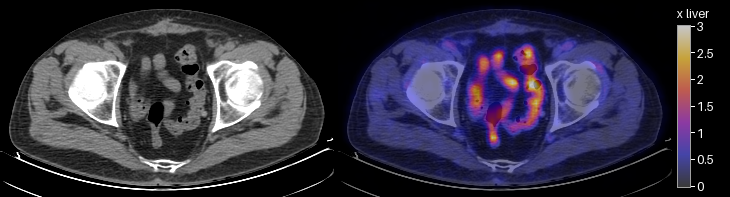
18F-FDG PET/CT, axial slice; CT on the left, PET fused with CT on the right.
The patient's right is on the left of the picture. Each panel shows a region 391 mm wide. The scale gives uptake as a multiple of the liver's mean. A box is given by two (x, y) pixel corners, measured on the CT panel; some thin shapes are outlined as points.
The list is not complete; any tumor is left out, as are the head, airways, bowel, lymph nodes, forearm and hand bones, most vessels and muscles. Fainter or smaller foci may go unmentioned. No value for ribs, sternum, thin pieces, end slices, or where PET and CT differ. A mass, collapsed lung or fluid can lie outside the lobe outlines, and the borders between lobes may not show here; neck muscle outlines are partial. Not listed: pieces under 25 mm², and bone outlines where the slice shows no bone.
Pelvis.
[{"structure": "left external iliac or femoral artery", "location": "(224, 42)-(234, 50)"}, {"structure": "right external iliac or femoral artery", "location": "(104, 42)-(114, 50)"}, {"structure": "left external iliac or femoral vein", "location": "(214, 46)-(224, 58)"}, {"structure": "right external iliac or femoral vein", "location": "(113, 48)-(123, 60)"}, {"structure": "left gluteus maximus", "location": "outline (295, 118) (298, 120) (297, 129) (283, 142) (248, 150) (205, 168) (192, 167) (193, 161) (199, 155) (224, 139)", "uptake": "mean uptake 0.3 times the liver's"}, {"structure": "right gluteus maximus", "location": "outline (37, 118) (109, 138) (120, 144) (140, 165) (130, 168) (84, 149) (42, 142) (33, 133) (33, 124)", "uptake": "mean uptake 0.3 times the liver's"}, {"structure": "left gluteus medius", "location": "(265, 80)-(300, 125)", "uptake": "mean uptake 0.4 times the liver's"}, {"structure": "right gluteus medius", "location": "(29, 72)-(55, 117)", "uptake": "mean uptake 0.5 times the liver's"}, {"structure": "left gluteus minimus", "location": "outline (279, 71) (284, 75) (283, 91) (275, 105) (265, 115) (259, 117) (257, 112) (269, 97)", "uptake": "mean uptake 0.4 times the liver's"}, {"structure": "right gluteus minimus", "location": "(52, 81)-(78, 112)", "uptake": "mean uptake 0.4 times the liver's"}, {"structure": "left iliopsoas", "location": "(224, 44)-(268, 61)", "uptake": "mean uptake 0.4 times the liver's"}, {"structure": "right iliopsoas", "location": "(66, 42)-(110, 60)", "uptake": "mean uptake 0.5 times the liver's"}, {"structure": "left ilium and acetabulum", "location": "(208, 61)-(259, 131)", "uptake": "mean uptake 0.4 times the liver's"}, {"structure": "right ilium and acetabulum", "location": "(70, 61)-(125, 125)", "uptake": "mean uptake 0.3 times the liver's"}, {"structure": "sacrum", "location": "(140, 158)-(187, 171)"}, {"structure": "left femur", "location": "(225, 70)-(262, 105)", "uptake": "mean uptake 0.1 times the liver's"}, {"structure": "right femur", "location": "(72, 71)-(103, 100)"}]
There is also increased uptake at (189, 77)-(202, 114), (186, 49)-(193, 58) and (152, 133)-(158, 140) (highest among them: peak above 3 times the liver's mean, the top of the scale), outside the named organs. Uptake is also increased at (135, 87)-(141, 103), (167, 78)-(178, 86) and (158, 53)-(163, 59) (highest among them: peak uptake 2.9 times the liver's mean).